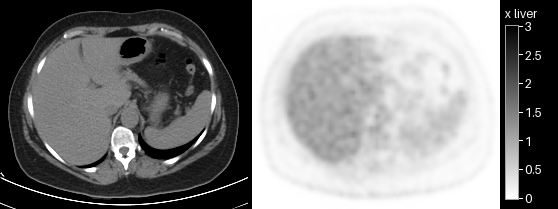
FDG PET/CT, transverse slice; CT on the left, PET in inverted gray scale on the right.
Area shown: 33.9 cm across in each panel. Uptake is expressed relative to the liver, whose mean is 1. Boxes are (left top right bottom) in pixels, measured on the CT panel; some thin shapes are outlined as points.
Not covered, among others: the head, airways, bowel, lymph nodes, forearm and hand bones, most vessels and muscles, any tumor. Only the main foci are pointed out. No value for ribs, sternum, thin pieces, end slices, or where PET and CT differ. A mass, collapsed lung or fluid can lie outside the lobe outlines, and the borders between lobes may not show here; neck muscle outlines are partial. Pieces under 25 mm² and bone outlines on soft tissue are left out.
Lower chest and upper abdomen.
The liver is at (33 37 130 164), here 1.0 times the whole liver's mean. Left lower lobe: outline 140,135 149,147 158,150 180,147 197,137 185,151 175,156 157,158 145,152 138,140. Right lower lobe at (89 157 103 166). The pancreas is at (126 71 137 79). Spleen (144 90 211 148): mean uptake 0.7 times the liver's. The stomach is at (119 36 152 64) and (149 92 167 123), mean uptake 0.4 times the liver's. Aorta, (121 109 139 126), mean uptake 0.8 times the liver's. The inferior vena cava is at (106 103 118 114). Portal and splenic vein: (90 84 94 87). Left deep back muscles (129 159 158 176): mean uptake 0.3 times the liver's. The right deep back muscles are at (94 161 122 182), mean uptake 0.4 times the liver's. The vertebrae (parts of two levels) are at (111 127 135 156) and (117 155 133 168), mean uptake 0.7 times the liver's. Right ribs: (38 58 44 71) and (28 97 32 115) and (45 144 63 162) and (85 168 96 171). The left ribs are at (203 59 211 74) and (211 95 215 111) and (194 131 205 146) and (164 157 178 163).